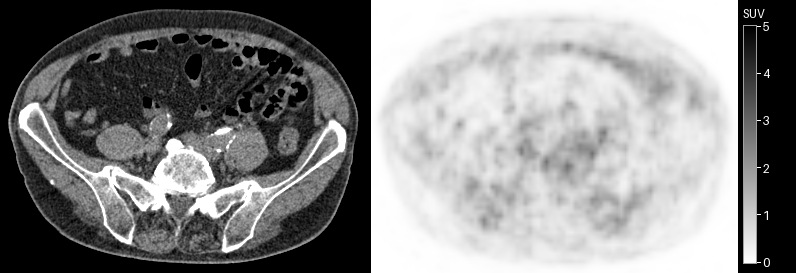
FDG PET/CT, transverse slice; left: CT; right: PET, darker meaning more uptake.
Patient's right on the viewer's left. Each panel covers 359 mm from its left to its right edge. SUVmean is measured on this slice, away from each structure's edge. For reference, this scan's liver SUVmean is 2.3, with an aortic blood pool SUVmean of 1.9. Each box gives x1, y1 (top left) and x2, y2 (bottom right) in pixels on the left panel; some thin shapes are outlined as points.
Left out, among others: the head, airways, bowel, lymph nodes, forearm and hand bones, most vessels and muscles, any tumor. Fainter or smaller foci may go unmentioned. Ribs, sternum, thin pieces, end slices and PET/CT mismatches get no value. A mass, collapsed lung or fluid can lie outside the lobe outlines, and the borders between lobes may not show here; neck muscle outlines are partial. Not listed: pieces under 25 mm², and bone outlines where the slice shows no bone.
Pelvis.
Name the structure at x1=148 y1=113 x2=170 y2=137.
Right iliac artery, SUVmean 1.6, below the liver.
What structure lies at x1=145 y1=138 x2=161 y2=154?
Right iliac vein.
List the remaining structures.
Left iliacus: outline 314,132 318,132 318,136 300,168 280,182 270,185 260,182 262,175 292,164; SUVmean 0.6
Right deep back muscles: x1=136 y1=217 x2=172 y2=249; SUVmean 0.8
Left iliac artery: x1=210 y1=129 x2=236 y2=151; SUVmean 1.6, below the liver
Left deep back muscles: x1=184 y1=223 x2=216 y2=251; SUVmean 0.7
Right gluteus maximus: x1=74 y1=209 x2=89 y2=222
Left gluteus maximus: x1=256 y1=227 x2=280 y2=242
Vertebra: x1=154 y1=140 x2=214 y2=191; SUVmean 1.6
Right gluteus medius: outline 22,135 32,138 93,193 98,203 95,216 83,213 43,174 23,145; SUVmean 0.8
Sacrum: x1=111 y1=168 x2=174 y2=213 and x1=188 y1=182 x2=251 y2=217; SUVmean 1.3
Left gluteus medius: outline 334,157 340,157 338,171 318,196 278,225 265,226 262,223 268,209 282,195 303,183; SUVmean 0.7
Left psoas: x1=225 y1=129 x2=266 y2=168; SUVmean 0.9
Right ilium: outline 31,102 38,102 51,135 74,162 91,172 99,172 108,166 111,184 133,218 130,244 117,239 105,227 102,209 88,183 57,161 20,127 20,111; SUVmean 1.1
Left iliac vein: x1=184 y1=132 x2=219 y2=162; SUVmean 1.9, below the liver
Right iliacus: outline 54,129 80,152 101,158 106,163 99,168 83,165 63,148; SUVmean 0.7
Left ilium: outline 330,119 339,122 345,131 343,150 275,196 257,218 253,236 240,247 224,251 224,228 246,201 252,185 257,183 261,188 271,188 290,179 309,158; SUVmean 1.0
Right psoas: x1=97 y1=126 x2=143 y2=159; SUVmean 0.9